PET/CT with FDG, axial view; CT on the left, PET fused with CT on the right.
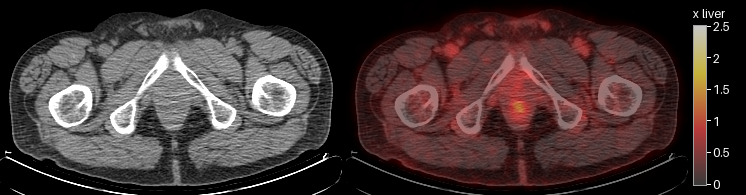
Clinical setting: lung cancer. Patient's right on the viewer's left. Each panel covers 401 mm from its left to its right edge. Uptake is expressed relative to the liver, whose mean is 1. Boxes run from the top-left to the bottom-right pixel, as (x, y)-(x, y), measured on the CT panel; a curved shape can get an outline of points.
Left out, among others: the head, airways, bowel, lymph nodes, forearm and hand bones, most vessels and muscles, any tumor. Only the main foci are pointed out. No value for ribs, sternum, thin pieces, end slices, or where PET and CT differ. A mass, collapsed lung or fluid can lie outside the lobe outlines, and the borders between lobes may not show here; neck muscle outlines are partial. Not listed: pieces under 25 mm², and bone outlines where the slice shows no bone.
Pelvis.
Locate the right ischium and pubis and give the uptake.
Outline (163, 54) (167, 59) (166, 67) (135, 100) (132, 131) (125, 134) (118, 132) (112, 125) (111, 114) (137, 96) (147, 74); about 0.3 x liver.
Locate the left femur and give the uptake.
At (252, 75)-(296, 116); about 0.3 x liver.
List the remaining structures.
Right iliopsoas muscle: (76, 62)-(94, 83); about 0.3 x liver
Left iliopsoas muscle: (247, 57)-(263, 77); about 0.2 x liver
Left ischium and pubis: outline (176, 54) (211, 94) (234, 108) (235, 116) (227, 127) (218, 129) (213, 125) (207, 103) (175, 69) (173, 59); about 0.3 x liver
Right gluteus maximus: (44, 129)-(159, 167); about 0.3 x liver
Left gluteus maximus: (190, 121)-(302, 167); about 0.2 x liver
Right femur: (48, 84)-(92, 127); about 0.4 x liver